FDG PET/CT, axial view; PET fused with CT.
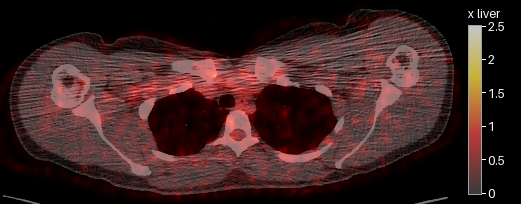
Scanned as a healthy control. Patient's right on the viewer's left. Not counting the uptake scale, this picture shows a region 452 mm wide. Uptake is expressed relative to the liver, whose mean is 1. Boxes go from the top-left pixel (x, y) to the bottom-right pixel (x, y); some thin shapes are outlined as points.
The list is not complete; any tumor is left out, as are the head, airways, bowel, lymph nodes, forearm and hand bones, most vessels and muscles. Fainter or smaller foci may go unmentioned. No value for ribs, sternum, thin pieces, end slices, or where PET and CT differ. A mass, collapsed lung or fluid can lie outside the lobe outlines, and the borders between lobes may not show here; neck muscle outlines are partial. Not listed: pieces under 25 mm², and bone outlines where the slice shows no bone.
Thoracic level.
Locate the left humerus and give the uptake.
At (386, 45) to (419, 87); mean uptake 0.3 times the liver's.
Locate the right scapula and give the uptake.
Outline (89, 96) (94, 97) (103, 135) (123, 155) (147, 166) (147, 174) (134, 172) (87, 118) (73, 112) (73, 108); mean uptake 0.4 times the liver's.
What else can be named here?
Right deep back muscles: (205, 148) to (233, 170); mean uptake 0.4 times the liver's
Right humerus: (51, 64) to (89, 108); mean uptake 0.4 times the liver's
Right upper lobe: (151, 91) to (227, 153); mean uptake 0.2 times the liver's
Left scapula: outline (382, 79) (395, 85) (400, 94) (378, 114) (371, 132) (361, 145) (337, 167) (336, 162) (354, 149) (370, 130); mean uptake 0.5 times the liver's
Left clavicle: (253, 57) to (284, 80); mean uptake 0.5 times the liver's
Vertebra: (214, 111) to (257, 156); mean uptake 0.5 times the liver's
Left upper lobe: (251, 87) to (333, 152); mean uptake 0.2 times the liver's
Right clavicle: (170, 60) to (216, 82); mean uptake 0.6 times the liver's
Left deep back muscles: (241, 148) to (269, 170); mean uptake 0.3 times the liver's
Right ribs: (170, 83) to (190, 93) and (139, 98) to (153, 117) and (153, 151) to (173, 161)
Left ribs: (278, 77) to (298, 85) and (316, 86) to (330, 94) and (336, 118) to (343, 130) and (277, 145) to (329, 161)